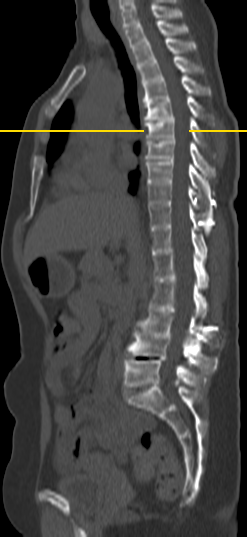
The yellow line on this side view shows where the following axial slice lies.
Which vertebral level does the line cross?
The slice is at T7.
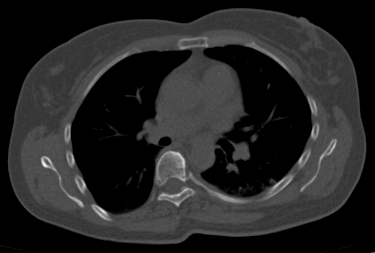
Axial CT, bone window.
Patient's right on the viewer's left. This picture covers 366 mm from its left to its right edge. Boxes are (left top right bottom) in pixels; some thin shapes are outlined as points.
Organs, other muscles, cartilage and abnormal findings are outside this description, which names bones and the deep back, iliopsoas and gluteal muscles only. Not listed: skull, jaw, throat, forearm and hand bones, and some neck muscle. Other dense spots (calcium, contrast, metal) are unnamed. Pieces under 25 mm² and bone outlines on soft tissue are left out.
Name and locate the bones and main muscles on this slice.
[{"structure": "T7 vertebra", "location": "(156 150 185 185) and (157 187 202 205)"}, {"structure": "left 3rd rib", "location": "(249 41 290 73)"}, {"structure": "left 4th rib", "location": "(308 98 316 115)"}, {"structure": "left 5th rib", "location": "(311 124 318 140)"}, {"structure": "left 6th rib", "location": "(297 150 309 168)"}, {"structure": "left 7th rib", "location": "(262 175 292 198)"}, {"structure": "left 8th rib", "location": "(198 182 245 203)"}, {"structure": "right 3rd rib", "location": "(83 53 127 97)"}, {"structure": "right 4th rib", "location": "(65 124 70 143)"}, {"structure": "right 5th rib", "location": "(66 152 73 168)"}, {"structure": "right 6th rib", "location": "(76 176 85 194)"}, {"structure": "right 7th rib", "location": "(92 204 112 220)"}, {"structure": "sternum", "location": "(178 36 209 48)"}, {"structure": "left scapula", "location": "(301 139 336 189)"}, {"structure": "right scapula", "location": "(41 156 83 206)"}, {"structure": "left deep back muscles", "location": "(183 198 222 217)"}, {"structure": "right deep back muscles", "location": "(146 203 173 223)"}]